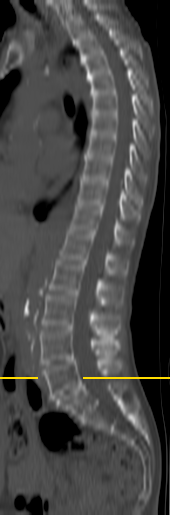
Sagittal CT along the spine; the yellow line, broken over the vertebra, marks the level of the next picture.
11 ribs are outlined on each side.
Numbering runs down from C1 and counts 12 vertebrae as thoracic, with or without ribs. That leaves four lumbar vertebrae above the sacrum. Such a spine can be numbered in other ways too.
The slice is at L4.
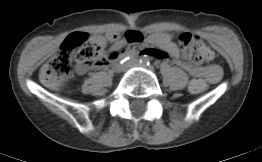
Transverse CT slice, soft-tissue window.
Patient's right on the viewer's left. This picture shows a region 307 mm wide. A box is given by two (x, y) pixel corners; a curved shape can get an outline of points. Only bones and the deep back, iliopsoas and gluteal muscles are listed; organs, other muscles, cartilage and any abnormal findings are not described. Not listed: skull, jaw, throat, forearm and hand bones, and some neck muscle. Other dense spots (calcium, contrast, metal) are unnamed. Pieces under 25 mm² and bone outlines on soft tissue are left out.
L4: (114, 68)-(161, 97) and (116, 102)-(129, 118) and (145, 107)-(156, 120). Left iliac bone at outline (223, 83) (226, 83) (225, 89) (214, 102) (197, 118) (186, 118) (192, 103). The right iliac bone is at outline (27, 80) (60, 99) (85, 106) (92, 129) (82, 132) (67, 113) (32, 92). The sacrum is at (94, 100)-(105, 107). Left paraspinal muscles at (143, 115)-(184, 142). Right paraspinal muscles: (94, 116)-(131, 145). Right gluteus medius: (44, 102)-(71, 123). Left psoas muscle at (161, 65)-(186, 89). Right psoas muscle: (82, 69)-(112, 94).